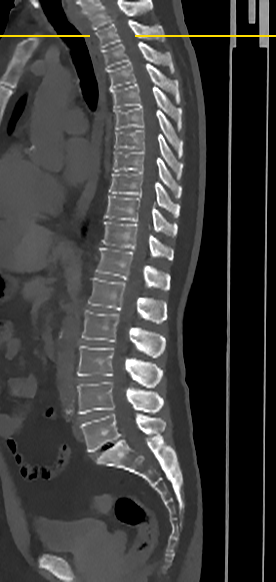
Sagittal CT along the spine; the yellow line, broken over the vertebra, marks the level of the next picture.
The line crosses the T2 vertebral body.
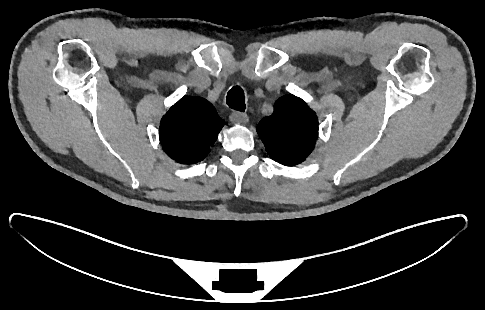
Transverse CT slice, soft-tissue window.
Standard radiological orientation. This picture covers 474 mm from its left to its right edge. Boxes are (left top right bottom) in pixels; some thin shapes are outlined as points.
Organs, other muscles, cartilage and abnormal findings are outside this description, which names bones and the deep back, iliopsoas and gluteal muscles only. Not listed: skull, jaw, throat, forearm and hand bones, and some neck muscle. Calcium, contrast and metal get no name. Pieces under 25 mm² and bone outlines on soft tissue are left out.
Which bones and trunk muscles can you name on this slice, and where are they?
Structures:
T2 vertebra: (221 127 254 152) and (223 162 254 195)
Part of T3: (258 164 273 178) and (206 164 219 176) and (246 156 256 163) and (223 156 231 163)
Left 1st rib: (286 82 312 102)
Left 2nd rib: (319 116 330 141)
Left 3rd rib: (265 159 316 178)
Right 1st rib: (165 85 185 107)
Right 2nd rib: (148 125 158 148)
Right 3rd rib: (177 165 205 176)
Left clavicle: (255 45 286 75)
Right clavicle: (195 44 220 72)
Left humerus: (389 42 432 94)
Right humerus: (54 39 96 89)
Left scapula: outline 389,81 411,93 412,100 389,118 377,144 357,163 347,167 340,183 335,183 338,171 356,161 380,137
Right scapula: outline 91,76 96,79 94,90 96,91 97,129 105,143 127,165 136,181 136,187 132,187 131,174 125,165 112,155 98,138 89,111 72,100 69,95 71,88 81,85
Left deep back muscles: (243 169 272 193)
Right deep back muscles: (203 168 233 192)